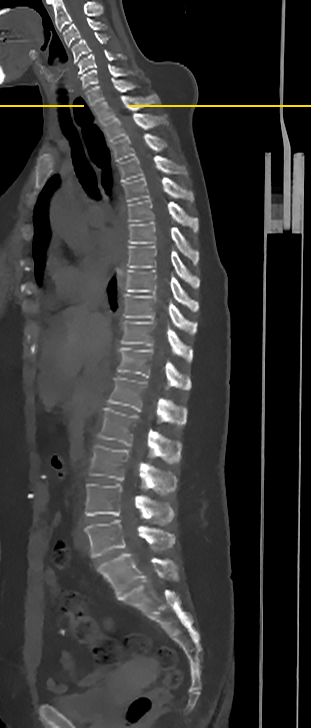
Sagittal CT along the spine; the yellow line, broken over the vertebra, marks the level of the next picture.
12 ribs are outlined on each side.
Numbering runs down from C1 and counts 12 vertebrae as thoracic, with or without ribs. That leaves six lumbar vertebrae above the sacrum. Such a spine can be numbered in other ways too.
The slice is at T1.
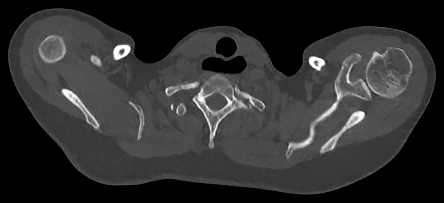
Axial CT, bone window.
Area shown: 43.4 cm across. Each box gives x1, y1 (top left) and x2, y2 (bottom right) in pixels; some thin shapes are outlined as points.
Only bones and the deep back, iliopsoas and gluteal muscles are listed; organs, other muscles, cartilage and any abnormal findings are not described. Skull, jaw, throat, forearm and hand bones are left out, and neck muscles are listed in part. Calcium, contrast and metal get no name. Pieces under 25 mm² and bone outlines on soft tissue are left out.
T1: outline 208,81 229,83 233,97 240,104 240,108 218,122 210,136 210,148 210,129 193,102 201,97 201,89. The part of T2 is at x1=176 y1=103 x2=189 y2=117. The left rib 1 is at x1=235 y1=87 x2=265 y2=110. Right rib 1 at x1=165 y1=82 x2=199 y2=95. Left clavicle at x1=308 y1=55 x2=324 y2=69. Right clavicle at x1=113 y1=43 x2=132 y2=59. The left humerus is at x1=365 y1=46 x2=412 y2=98. The right humerus is at x1=36 y1=27 x2=69 y2=68. The left scapula is at outline 353,53 359,53 361,59 353,64 349,77 364,79 372,98 354,98 349,106 366,115 345,131 329,151 323,154 301,151 288,155 290,144 309,139 317,119 337,102 336,79 345,60. The right scapula is at outline 64,89 72,90 80,96 86,108 100,124 100,132 96,131 87,121 84,113 62,94 and x1=75 y1=50 x2=103 y2=69 and x1=136 y1=112 x2=141 y2=137. Left paraspinal muscles: x1=218 y1=116 x2=246 y2=147. Right paraspinal muscles at x1=177 y1=113 x2=205 y2=141.